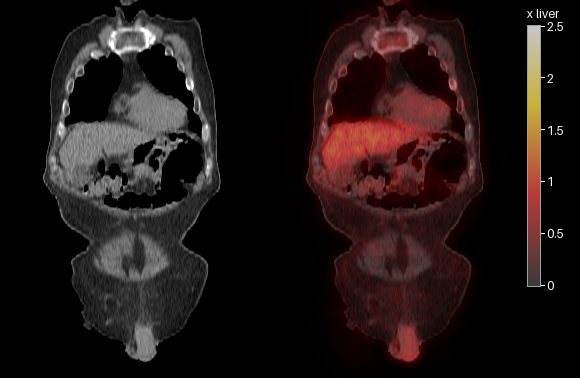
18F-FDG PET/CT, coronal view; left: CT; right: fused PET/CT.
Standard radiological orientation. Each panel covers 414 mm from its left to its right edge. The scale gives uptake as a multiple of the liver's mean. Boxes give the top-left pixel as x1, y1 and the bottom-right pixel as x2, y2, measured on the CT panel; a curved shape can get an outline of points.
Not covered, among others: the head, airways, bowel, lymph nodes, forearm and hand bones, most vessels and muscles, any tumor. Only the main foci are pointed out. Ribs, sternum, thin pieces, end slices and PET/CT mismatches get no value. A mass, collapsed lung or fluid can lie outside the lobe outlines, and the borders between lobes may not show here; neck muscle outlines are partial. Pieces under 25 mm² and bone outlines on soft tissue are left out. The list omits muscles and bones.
The plane lies in the front part of the trunk.
The gallbladder is at x1=72 y1=166 x2=90 y2=186, mean uptake 0.5 times the liver's. The liver is at x1=60 y1=125 x2=154 y2=180, here 0.9 times the whole liver's mean. Right middle lobe x1=65 y1=91 x2=113 y2=124: mean uptake 0.2 times the liver's. Left upper lobe outline 154,47 161,47 162,55 166,59 174,59 175,68 180,75 183,75 185,90 188,91 192,100 192,115 197,116 201,125 200,133 189,127 189,106 178,96 172,96 171,93 164,93 163,90 159,90 159,87 152,83 145,74 144,69 139,65 139,53 149,53: mean uptake 0.1 times the liver's. The right upper lobe is at x1=75 y1=56 x2=121 y2=93, mean uptake 0.1 times the liver's. Stomach, x1=127 y1=137 x2=163 y2=165, mean uptake 0.4 times the liver's. Myocardium at x1=158 y1=100 x2=186 y2=130. Left ventricle, x1=165 y1=106 x2=181 y2=124, mean uptake 0.5 times the liver's. Right ventricle x1=124 y1=84 x2=166 y2=130: mean uptake 0.5 times the liver's.